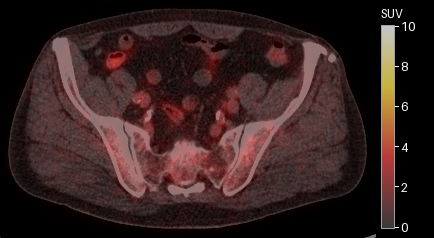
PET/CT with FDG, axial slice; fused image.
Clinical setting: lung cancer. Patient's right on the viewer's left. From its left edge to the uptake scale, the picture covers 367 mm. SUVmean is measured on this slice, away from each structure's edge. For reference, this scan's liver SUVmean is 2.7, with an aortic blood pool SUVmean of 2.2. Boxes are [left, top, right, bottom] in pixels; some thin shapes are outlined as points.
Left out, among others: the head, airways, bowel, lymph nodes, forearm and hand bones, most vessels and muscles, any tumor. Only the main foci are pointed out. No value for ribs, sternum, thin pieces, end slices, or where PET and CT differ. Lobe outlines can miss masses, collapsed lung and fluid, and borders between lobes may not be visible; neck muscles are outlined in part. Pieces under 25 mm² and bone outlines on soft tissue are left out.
Pelvis.
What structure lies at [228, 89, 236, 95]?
Left iliac artery.
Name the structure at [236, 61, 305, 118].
Left iliopsoas, SUVmean 0.8.
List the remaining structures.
Right iliopsoas: [74, 56, 133, 114]; SUVmean 0.7
Right iliac vein: [139, 92, 150, 106]
Left ilium: outline 305,41 324,47 325,54 316,59 304,98 273,133 250,180 233,194 225,194 223,186 236,162 245,127 249,123 275,118 302,89 306,74 302,45 and [328, 55, 333, 60]; SUVmean 1.6
Left gluteus minimus: outline 316,81 318,85 307,111 289,122 289,119 302,105
Right ilium: outline 55,38 67,39 74,80 82,97 97,112 121,121 131,160 144,189 141,195 131,194 120,183 102,135 72,103 63,85 59,59 52,49; SUVmean 1.4
Right gluteus medius: [29, 78, 107, 162]; SUVmean 0.7
Left deep back muscles: [199, 190, 218, 202]
Left gluteus medius: [262, 70, 342, 163]; SUVmean 0.8
Left gluteus maximus: [240, 150, 342, 205]; SUVmean 0.6
Right deep back muscles: [151, 189, 178, 202]; SUVmean 0.8
Sacrum: [126, 124, 241, 195]; SUVmean 1.6
Left iliac vein: [226, 98, 239, 112]
Right gluteus maximus: [28, 144, 125, 208]; SUVmean 0.6
Right iliac artery: [132, 92, 141, 102]
Right gluteus minimus: outline 49,59 53,59 56,64 65,94 87,125 77,122 60,105 49,77; SUVmean 0.9